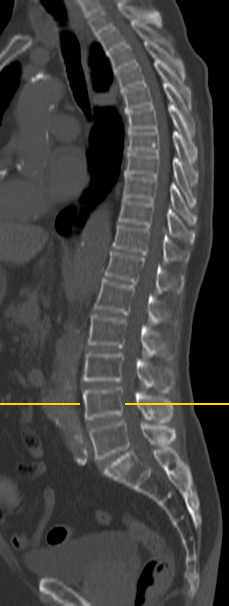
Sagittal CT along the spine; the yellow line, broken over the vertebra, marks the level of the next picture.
Level: L4.
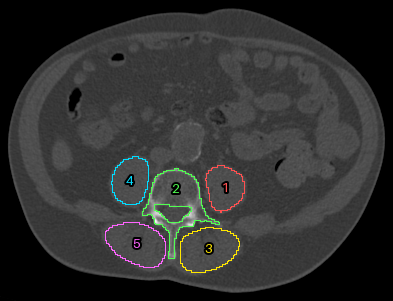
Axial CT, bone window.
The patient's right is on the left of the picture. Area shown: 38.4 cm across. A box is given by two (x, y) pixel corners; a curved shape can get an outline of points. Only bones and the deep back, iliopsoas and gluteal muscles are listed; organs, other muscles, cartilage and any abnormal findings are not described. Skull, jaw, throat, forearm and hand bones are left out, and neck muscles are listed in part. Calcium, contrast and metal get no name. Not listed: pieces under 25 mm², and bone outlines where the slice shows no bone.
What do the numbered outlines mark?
1: left psoas muscle
2: L4
3: left paraspinal muscles
4: right psoas muscle
5: right paraspinal muscles